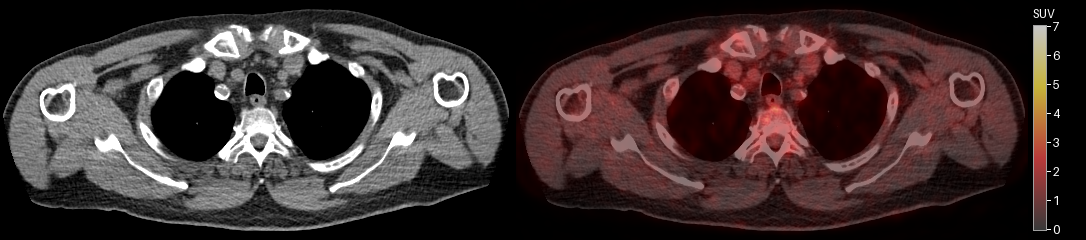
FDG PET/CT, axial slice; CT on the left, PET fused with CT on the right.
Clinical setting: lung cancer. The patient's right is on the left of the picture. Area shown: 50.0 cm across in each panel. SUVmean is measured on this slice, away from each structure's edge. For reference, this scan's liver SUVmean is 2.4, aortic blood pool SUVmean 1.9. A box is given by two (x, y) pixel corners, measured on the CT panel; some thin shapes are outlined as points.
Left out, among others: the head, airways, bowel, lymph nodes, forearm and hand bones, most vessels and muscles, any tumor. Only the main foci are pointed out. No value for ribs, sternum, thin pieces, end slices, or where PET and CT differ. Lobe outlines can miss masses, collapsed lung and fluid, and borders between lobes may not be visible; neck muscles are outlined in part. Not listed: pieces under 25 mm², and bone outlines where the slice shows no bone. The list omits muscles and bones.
Level of the thoracic inlet.
| Structure | Location | Uptake |
|---|---|---|
| left upper lobe | (283, 61)-(370, 159) | SUVmean about 0.5, well below the liver |
| right upper lobe | (152, 72)-(233, 159) | SUVmean about 0.6, well below the liver |
| left thyroid lobe | (268, 60)-(275, 65) | - |